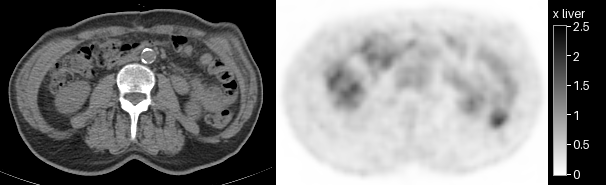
FDG PET/CT, axial slice; left: CT; right: PET, darker meaning more uptake.
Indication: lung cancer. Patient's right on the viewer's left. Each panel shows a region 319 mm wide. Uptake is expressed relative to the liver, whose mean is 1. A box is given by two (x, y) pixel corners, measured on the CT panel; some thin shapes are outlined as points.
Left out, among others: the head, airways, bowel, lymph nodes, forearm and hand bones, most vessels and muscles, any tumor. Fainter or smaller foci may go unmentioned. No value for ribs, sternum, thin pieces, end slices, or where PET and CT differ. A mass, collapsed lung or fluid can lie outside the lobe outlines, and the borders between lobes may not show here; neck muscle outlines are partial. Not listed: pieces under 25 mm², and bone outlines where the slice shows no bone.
The slice passes through the abdomen.
Left kidney at (186, 102)-(199, 115). Right kidney, (55, 81)-(89, 111), mean uptake 1.3 times the liver's. The aorta is at (140, 48)-(155, 62). Left deep back muscles, (139, 115)-(182, 153), mean uptake 0.3 times the liver's. Right deep back muscles, (87, 113)-(129, 152), mean uptake 0.3 times the liver's. Left psoas (157, 75)-(176, 107): mean uptake 0.3 times the liver's. Right psoas, (90, 75)-(113, 106), mean uptake 0.3 times the liver's. Vertebra, (117, 65)-(153, 96) and outline (121, 97) (133, 106) (148, 98) (150, 101) (145, 110) (142, 110) (137, 116) (133, 138) (131, 137) (131, 116) (122, 107), mean uptake 0.8 times the liver's.